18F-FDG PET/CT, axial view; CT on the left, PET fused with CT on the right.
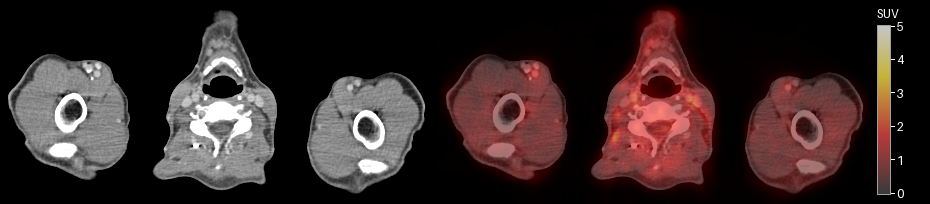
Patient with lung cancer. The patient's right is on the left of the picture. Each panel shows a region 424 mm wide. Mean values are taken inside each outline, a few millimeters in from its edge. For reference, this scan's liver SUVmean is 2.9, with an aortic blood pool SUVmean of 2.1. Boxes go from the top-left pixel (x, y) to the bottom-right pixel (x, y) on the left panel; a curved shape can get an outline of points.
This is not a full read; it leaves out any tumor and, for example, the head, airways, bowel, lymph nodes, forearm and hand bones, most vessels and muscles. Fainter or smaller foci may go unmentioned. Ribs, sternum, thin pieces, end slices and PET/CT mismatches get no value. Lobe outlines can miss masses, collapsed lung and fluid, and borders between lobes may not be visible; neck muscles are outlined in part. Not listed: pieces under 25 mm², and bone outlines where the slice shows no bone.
Level of the middle cervical spine.
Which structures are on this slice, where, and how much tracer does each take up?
Outlined structures:
- Left humerus: (353, 110) to (384, 148); mean SUV 0.5
- Right humerus: (55, 93) to (86, 132); mean SUV 0.5
- Left scapula: (360, 160) to (385, 172)
- Right scapula: (50, 143) to (75, 156)
- Cervical vertebrae (parts of two levels): (196, 102) to (250, 136) and (191, 113) to (198, 118) and (234, 120) to (245, 127) and (191, 122) to (219, 155); mean SUV 1.8